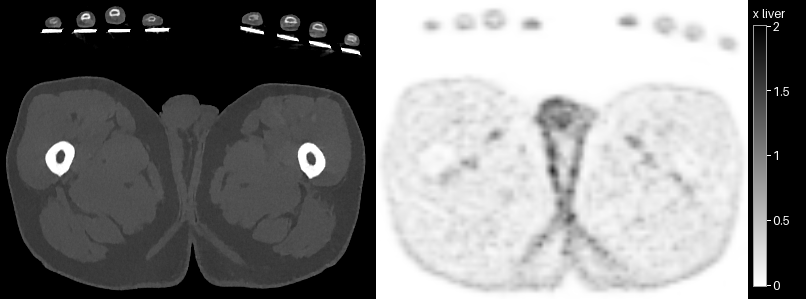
PET/CT with FDG, transverse slice (bone window); CT on the left, PET in inverted gray scale on the right.
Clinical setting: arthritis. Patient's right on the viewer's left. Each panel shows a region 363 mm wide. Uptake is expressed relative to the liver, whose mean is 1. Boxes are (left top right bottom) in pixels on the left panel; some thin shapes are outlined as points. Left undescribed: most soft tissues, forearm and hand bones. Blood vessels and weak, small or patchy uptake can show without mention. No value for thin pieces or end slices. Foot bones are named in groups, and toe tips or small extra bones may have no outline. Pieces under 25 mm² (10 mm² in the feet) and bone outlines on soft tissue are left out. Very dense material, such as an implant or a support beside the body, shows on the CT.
Thighs.
Structures:
Left gluteus maximus: (290 198 331 250); mean uptake 0.2 times the liver's
Right gluteus maximus: (46 206 101 259); mean uptake 0.2 times the liver's
Left femur: (297 141 325 178); mean uptake 0.1 times the liver's
Right femur: (44 139 75 176); mean uptake 0.1 times the liver's
An area of increased uptake lies between the thighs, covering (160 98 201 225); peak uptake 1.7 times the liver's mean.